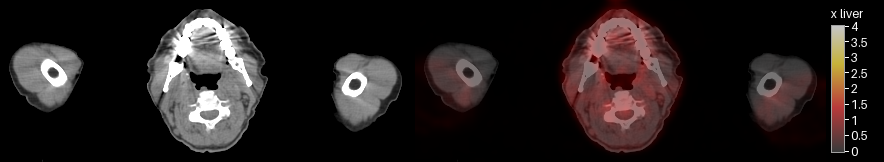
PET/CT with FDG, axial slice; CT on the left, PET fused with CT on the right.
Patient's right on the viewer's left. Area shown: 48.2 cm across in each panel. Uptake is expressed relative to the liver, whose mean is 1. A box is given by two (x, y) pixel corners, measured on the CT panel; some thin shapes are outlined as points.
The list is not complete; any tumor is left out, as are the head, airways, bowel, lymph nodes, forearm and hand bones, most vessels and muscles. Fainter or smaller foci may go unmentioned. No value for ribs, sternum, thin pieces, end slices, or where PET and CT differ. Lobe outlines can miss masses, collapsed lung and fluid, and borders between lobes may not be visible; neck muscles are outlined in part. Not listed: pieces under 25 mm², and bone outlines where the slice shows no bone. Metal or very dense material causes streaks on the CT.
Level of the upper cervical spine.
[{"structure": "left humerus", "location": "(342, 72)-(366, 96)", "uptake": "mean uptake 0.1 times the liver's"}, {"structure": "right humerus", "location": "(41, 59)-(65, 85)", "uptake": "mean uptake 0.1 times the liver's"}, {"structure": "cervical vertebrae (parts of two levels)", "location": "(200, 91)-(212, 97) and (189, 96)-(229, 129)"}]